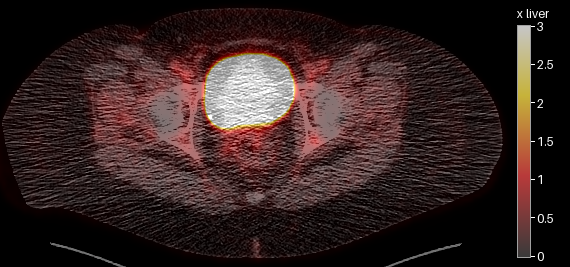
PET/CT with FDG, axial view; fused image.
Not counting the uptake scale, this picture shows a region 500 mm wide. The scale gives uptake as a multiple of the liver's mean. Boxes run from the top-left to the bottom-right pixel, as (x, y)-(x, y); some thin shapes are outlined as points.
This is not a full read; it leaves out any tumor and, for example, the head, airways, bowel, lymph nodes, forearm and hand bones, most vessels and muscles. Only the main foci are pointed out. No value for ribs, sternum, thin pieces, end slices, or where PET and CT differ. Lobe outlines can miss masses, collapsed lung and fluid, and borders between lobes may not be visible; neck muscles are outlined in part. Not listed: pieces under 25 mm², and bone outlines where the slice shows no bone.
Pelvis.
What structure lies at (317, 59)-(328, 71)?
Left femoral artery.
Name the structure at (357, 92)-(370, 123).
Left gluteus minimus.
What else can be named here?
Left iliopsoas: (321, 56)-(359, 86); mean uptake 0.3 times the liver's
Left gluteus maximus: (277, 132)-(396, 208); mean uptake 0.2 times the liver's
Left hip bone around the acetabulum: (295, 83)-(339, 157); mean uptake 0.5 times the liver's
Right gluteus maximus: outline (103, 136) (155, 163) (205, 178) (225, 193) (227, 208) (219, 212) (200, 211) (115, 174) (101, 162) (98, 150); mean uptake 0.2 times the liver's
Right femur: (145, 91)-(183, 131); mean uptake 0.2 times the liver's
Right iliopsoas: (141, 59)-(176, 83); mean uptake 0.3 times the liver's
Left gluteus medius: (361, 121)-(382, 142)
Coccyx or lowest sacrum: (246, 192)-(262, 202)
Right hip bone around the acetabulum: (158, 83)-(202, 158); mean uptake 0.6 times the liver's
Right gluteus medius: (95, 95)-(134, 145); mean uptake 0.5 times the liver's
Right gluteus minimus: (124, 112)-(150, 135)
Left external iliac or femoral vein: (303, 64)-(316, 78)
Right external iliac or femoral vein: (180, 66)-(193, 78)
Left femur: (313, 89)-(351, 129); mean uptake 0.2 times the liver's
Right femoral artery: (171, 61)-(180, 69)
Urinary bladder: (217, 59)-(277, 110); peak above 3 times the liver's mean, the top of the scale
Increased uptake in or close to the urinary bladder lies at (204, 54)-(294, 128); peak above 3 times the liver's mean, the top of the scale. The bladder's uptake reaches beyond its CT outline.